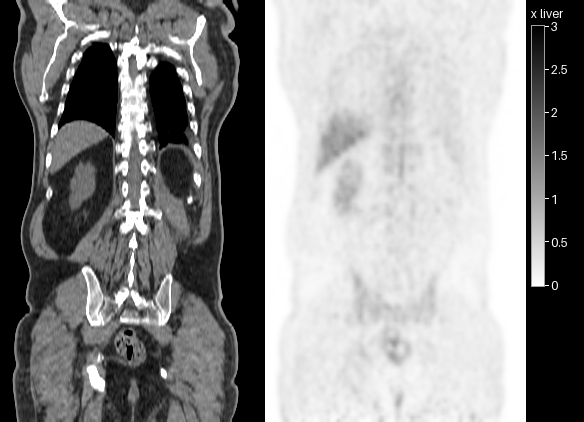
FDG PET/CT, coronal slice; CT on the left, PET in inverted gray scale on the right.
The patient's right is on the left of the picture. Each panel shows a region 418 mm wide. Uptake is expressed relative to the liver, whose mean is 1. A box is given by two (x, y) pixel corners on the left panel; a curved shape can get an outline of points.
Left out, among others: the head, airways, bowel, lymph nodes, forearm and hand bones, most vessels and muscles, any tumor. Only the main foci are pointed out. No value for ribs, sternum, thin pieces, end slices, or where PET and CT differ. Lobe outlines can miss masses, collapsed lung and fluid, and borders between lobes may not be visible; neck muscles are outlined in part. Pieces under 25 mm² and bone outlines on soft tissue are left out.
The plane lies in the back part of the trunk.
Anatomy and uptake:
- Right kidney: (69, 163)-(96, 208)
- Liver: (50, 122)-(106, 171); here 1.1 times the whole liver's mean
- Left lower lobe: (150, 63)-(187, 146); mean uptake 0.4 times the liver's
- Right lower lobe: (58, 44)-(117, 137); mean uptake 0.4 times the liver's
- Right upper lobe: (88, 44)-(99, 49)
- Left deep back muscles: (137, 213)-(178, 287) and (139, 22)-(156, 46); mean uptake 0.3 times the liver's
- Right deep back muscles: (94, 231)-(128, 290) and (113, 19)-(133, 43); mean uptake 0.3 times the liver's
- Left gluteus maximus: (170, 297)-(222, 421); mean uptake 0.2 times the liver's
- Right gluteus maximus: (34, 309)-(71, 421); mean uptake 0.2 times the liver's
- Left gluteus medius: (174, 281)-(183, 299)
- Right gluteus medius: (56, 272)-(86, 321); mean uptake 0.2 times the liver's
- Right psoas: (114, 197)-(116, 205)
- Left ilium: (156, 275)-(171, 324); mean uptake 0.6 times the liver's
- Left ischium: (161, 372)-(166, 377)
- Right ilium: (82, 266)-(102, 324); mean uptake 0.7 times the liver's
- Right ischium: (87, 366)-(104, 390); mean uptake 0.3 times the liver's
- Right hip bone: (97, 356)-(101, 362)
- Sacrum: (120, 291)-(161, 324) and (99, 288)-(128, 324); mean uptake 0.6 times the liver's
- Left scapula: outline (201, 16) (204, 19) (204, 24) (199, 37) (196, 38) (195, 43) (192, 47) (193, 62) (199, 69) (201, 78) (201, 83) (198, 83) (197, 75) (191, 58) (190, 47) (187, 46) (186, 43) (173, 43) (171, 38) (178, 38) (179, 41) (188, 41) (189, 38) (193, 37) (194, 31) (197, 27) (197, 19) (200, 19)
- Right scapula: outline (50, 0) (65, 0) (62, 6) (64, 18) (68, 19) (69, 22) (75, 22) (75, 24) (79, 25) (79, 27) (74, 27) (73, 24) (71, 25) (71, 27) (67, 27) (66, 37) (63, 37) (62, 40) (60, 40) (57, 44) (55, 50) (55, 58) (49, 66) (47, 74) (44, 75) (44, 90) (46, 91) (47, 99) (40, 99) (42, 93) (43, 78) (46, 69) (48, 68) (50, 59) (52, 58) (57, 38) (60, 38) (61, 34) (63, 34) (65, 30) (64, 22) (61, 18) (59, 18) (58, 13) (56, 12) (56, 9) (53, 8) and (85, 25)-(93, 30)
- Vertebrae (parts of 15 levels): (136, 25)-(137, 33) and (129, 38)-(138, 46) and (118, 44)-(155, 58) and (122, 56)-(128, 77) and (137, 56)-(144, 68) and (121, 75)-(142, 93) and (121, 91)-(142, 108) and (121, 106)-(143, 124) and (121, 125)-(144, 140) and (121, 141)-(130, 155) and (139, 141)-(146, 155) and (141, 159)-(147, 174) and (121, 163)-(127, 174) and (122, 181)-(127, 196) and (141, 181)-(148, 196) and outline (142, 197) (148, 209) (155, 209) (155, 212) (161, 213) (161, 215) (159, 218) (155, 218) (154, 215) (143, 215) (142, 230) (138, 230) (134, 221) (129, 230) (125, 230) (126, 216) (120, 215) (118, 218) (115, 215) (117, 209) (120, 209) (128, 200) (129, 212) (139, 213) and (120, 222)-(123, 233) and (144, 225)-(148, 233) and (129, 234)-(136, 246) and (130, 253)-(134, 268) and (128, 272)-(133, 283); mean uptake 0.6 times the liver's
- Right ribs: (81, 31)-(108, 46) and (110, 44)-(116, 49) and (72, 53)-(80, 62) and (118, 56)-(121, 68) and (67, 69)-(73, 77) and (61, 84)-(68, 96) and (57, 103)-(63, 115) and (118, 122)-(120, 130) and (50, 125)-(56, 137) and (116, 144)-(119, 149) and (46, 153)-(49, 168) and (116, 166)-(117, 171) and (46, 188)-(50, 199)
- Left ribs: (156, 47)-(180, 58) and (146, 56)-(155, 68) and (178, 69)-(188, 80) and (142, 72)-(146, 80) and (184, 84)-(191, 96) and (143, 88)-(144, 96) and (188, 103)-(193, 115) and (143, 103)-(147, 112) and (191, 122)-(196, 133) and (145, 122)-(150, 130) and (194, 144)-(200, 158) and (148, 144)-(154, 149) and (150, 166)-(155, 171) and (194, 172)-(199, 187) and (188, 197)-(191, 202)